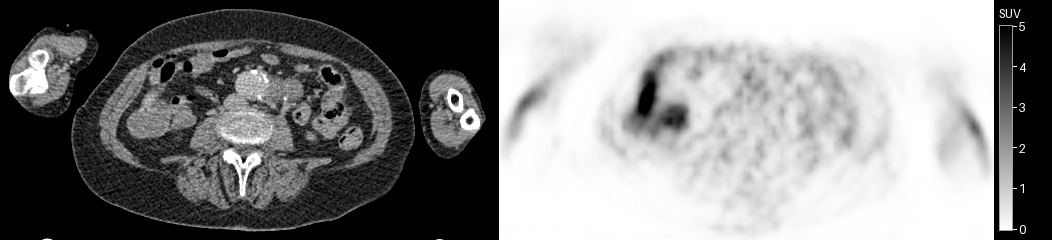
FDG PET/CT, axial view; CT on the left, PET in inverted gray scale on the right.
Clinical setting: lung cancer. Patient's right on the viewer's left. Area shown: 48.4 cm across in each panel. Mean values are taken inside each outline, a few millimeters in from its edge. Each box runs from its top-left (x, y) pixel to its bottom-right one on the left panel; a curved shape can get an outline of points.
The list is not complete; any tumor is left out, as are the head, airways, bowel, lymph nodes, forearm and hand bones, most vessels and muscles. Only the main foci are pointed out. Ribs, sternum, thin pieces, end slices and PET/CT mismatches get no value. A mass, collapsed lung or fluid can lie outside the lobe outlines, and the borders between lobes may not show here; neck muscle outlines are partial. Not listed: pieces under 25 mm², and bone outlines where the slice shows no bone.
The slice passes through the abdomen.
Left kidney at (307, 132) to (315, 140). Aorta (238, 72) to (270, 99): SUVmean 1.8. The inferior vena cava is at (224, 93) to (244, 108), SUVmean 1.2. The left deep back muscles are at (250, 163) to (304, 205), SUVmean 0.5. The right deep back muscles are at (179, 163) to (235, 205), SUVmean 0.5. Left psoas (273, 116) to (292, 151): SUVmean 0.8. Right psoas (190, 116) to (215, 149): SUVmean 0.8. Right humerus at (31, 87) to (46, 93). Vertebrae (parts of two levels), (234, 138) to (257, 143) and (224, 150) to (229, 159) and outline (230, 152) (235, 153) (242, 164) (253, 153) (260, 158) (260, 163) (247, 172) (244, 194) (239, 191) (241, 186) (238, 170) (227, 160), SUVmean 0.8.
There is increased uptake outside the named organs at (138, 75) to (156, 117) (peak above SUV 5, the top of the scale). Uptake is also increased at (167, 113) to (184, 124) (peak SUV 4.6 in this picture).